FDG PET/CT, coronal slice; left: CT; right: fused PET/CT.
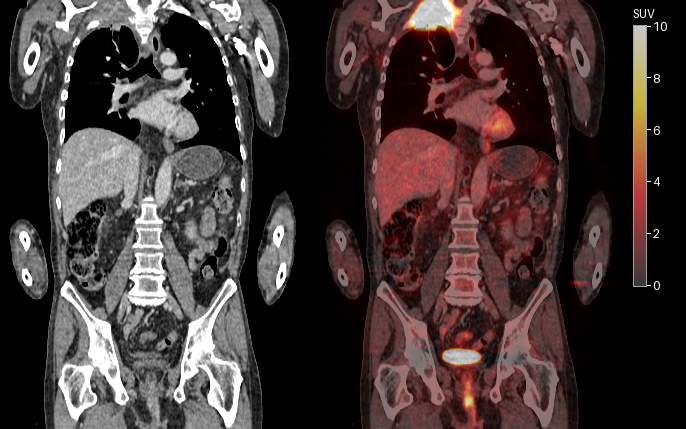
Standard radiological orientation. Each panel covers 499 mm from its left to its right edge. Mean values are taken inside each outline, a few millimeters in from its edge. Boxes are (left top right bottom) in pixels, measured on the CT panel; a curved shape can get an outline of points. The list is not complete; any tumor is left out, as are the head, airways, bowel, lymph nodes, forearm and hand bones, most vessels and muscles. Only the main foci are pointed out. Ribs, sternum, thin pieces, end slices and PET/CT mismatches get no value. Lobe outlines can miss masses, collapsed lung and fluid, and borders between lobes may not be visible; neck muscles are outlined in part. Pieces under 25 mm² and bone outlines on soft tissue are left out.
The plane lies in the middle of the trunk.
The left adrenal is at (173 178 184 188). Bladder: (133 352 150 359). Left kidney: (186 221 194 239). Liver, (58 129 133 226), mean SUV 2.4. The lower lobe of the left lung is at (180 111 241 162), mean SUV 0.5. The lower lobe of the right lung is at (65 97 139 140), mean SUV 0.6. Middle lobe of the right lung at (77 92 109 104). The upper lobe of the left lung is at (161 13 234 123), mean SUV 0.5. The upper lobe of the right lung is at (68 36 116 100), mean SUV 0.5. The spleen is at (221 176 229 181). The stomach with its contents is at (174 146 221 179), mean SUV 1.0. Heart muscle, (175 112 199 140), mean SUV 3.1. The left atrium is at (136 92 180 130), mean SUV 1.9. Left ventricle at (177 120 181 128). Aorta (155 159 170 203) and (160 52 175 65): mean SUV 1.9. Left iliac vein (167 292 182 317): mean SUV 1.2. Right iliac vein: (117 292 128 319). IVC (124 146 140 203): mean SUV 2.2. Portal or splenic vein: (185 180 194 184) and (105 180 107 183). Pulmonary artery, (115 84 138 95) and (164 69 179 81), mean SUV 1.8. The left gluteus medius is at (227 294 243 353), mean SUV 1.0. Right gluteus medius, (53 298 74 364), mean SUV 1.1. The left gluteus minimus is at (214 305 229 355), mean SUV 0.9. Right gluteus minimus, (68 307 88 361), mean SUV 1.0. Left iliopsoas muscle, outline 166,234 168,234 189,274 194,306 206,305 214,295 214,292 220,288 215,301 206,312 196,319 192,319 185,312 169,282 169,270 165,259, mean SUV 1.0. Right psoas muscle outline 129,236 131,258 128,273 126,274 126,282 107,316 103,319 96,317 88,310 84,302 89,303 92,307 106,308 105,287 108,275 112,271: mean SUV 0.9. Left iliac bone, acetabulum and ischium outline 226,279 231,279 235,289 220,305 213,318 210,332 213,347 212,349 200,349 194,354 192,359 196,365 196,372 184,380 182,384 184,400 177,402 173,392 180,383 181,363 186,339 188,338 188,326 190,322 201,317 209,310 216,301: mean SUV 1.1. Right iliac bone, acetabulum and ischium, outline 65,281 70,283 76,295 79,296 84,306 94,317 109,324 109,334 111,335 111,344 114,348 114,355 118,365 119,379 128,397 125,404 116,402 115,390 108,383 107,378 90,355 88,324 79,309 62,295 61,288, mean SUV 1.0. The sacrum is at (130 298 162 304). Left femur, (191 347 241 426), mean SUV 0.7. The right femur is at (58 354 103 419), mean SUV 0.8. The left humerus is at (255 37 273 76), mean SUV 0.6. The right humerus is at (24 43 39 74), mean SUV 0.8. Left scapula (209 0 239 21): mean SUV 1.1. Right scapula outline 62,0 70,0 77,9 91,6 90,10 85,8 81,12 75,12 72,15 68,21 67,31 63,31 55,25 56,21 63,21 66,16 66,7: mean SUV 1.1. Vertebrae (parts of 9 levels) (127 0 135 1) and (152 0 157 1) and (127 0 159 16) and (135 19 152 31) and (140 32 148 42) and (144 195 152 199) and (135 204 161 222) and (132 229 162 246) and (130 253 163 273) and (129 275 165 295): mean SUV 1.8. Right ribs at (129 17 133 21) and (87 22 97 29) and (73 37 78 46) and (68 56 72 66) and (65 73 69 81) and (61 90 67 100) and (59 107 64 119) and (60 129 64 143) and (56 159 60 171) and (56 197 59 207). Left ribs at outline 166,2 171,2 175,6 183,7 189,14 185,14 184,12 177,12 173,8 169,8 168,6 166,6 165,8 163,6 and (199 22 210 29) and (213 37 220 46) and (222 56 227 66) and (227 75 231 85) and (232 96 237 104) and (235 116 239 130) and (240 146 245 158) and (241 178 243 190) and (237 214 240 224).
On PET there is increased uptake at (126 348 164 364), in or next to the bladder (peak above the display maximum of SUV 10).
Increased uptake in the chest, right of the midline, next to the spine covers (91 0 145 33) (peak above the display maximum of SUV 10).
Further areas of uptake in the abdomen or pelvis: (147 378 156 407) and (148 333 151 336); highest among them: peak above the display maximum of SUV 10.